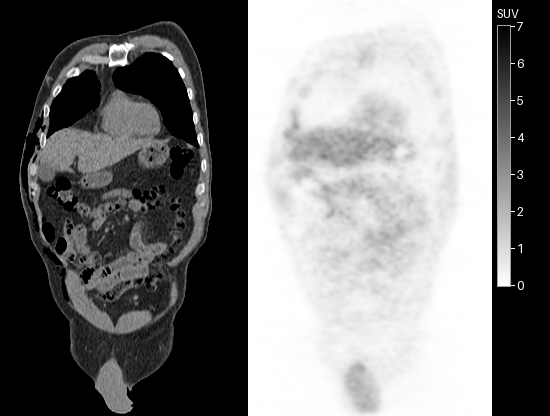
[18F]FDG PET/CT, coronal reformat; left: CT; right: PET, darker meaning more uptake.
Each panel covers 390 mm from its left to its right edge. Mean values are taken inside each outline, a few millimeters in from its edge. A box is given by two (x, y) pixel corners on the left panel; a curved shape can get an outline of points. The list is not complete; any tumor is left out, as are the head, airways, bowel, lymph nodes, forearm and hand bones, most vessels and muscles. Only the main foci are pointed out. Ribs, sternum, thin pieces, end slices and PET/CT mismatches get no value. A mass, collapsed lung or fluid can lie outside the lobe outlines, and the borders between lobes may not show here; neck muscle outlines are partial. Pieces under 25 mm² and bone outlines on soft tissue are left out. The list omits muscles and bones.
The plane lies in the front part of the trunk.
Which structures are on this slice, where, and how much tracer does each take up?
Structures:
- Gallbladder: (37, 161)-(54, 181); SUVmean 1.3
- Liver: (40, 129)-(154, 171); SUVmean 2.3
- Left lower lobe: (193, 142)-(196, 145)
- Right middle lobe: (48, 86)-(98, 134); SUVmean 0.3
- Left upper lobe: (113, 52)-(196, 141); SUVmean 0.3
- Right upper lobe: (65, 71)-(99, 87)
- Stomach: (138, 141)-(169, 166) and (81, 171)-(112, 188); SUVmean 1.2
- Myocardium: (130, 101)-(161, 136); SUVmean 1.3
- Left ventricle: (137, 107)-(157, 132); SUVmean 1.3
- Right ventricle: (101, 90)-(138, 136); SUVmean 1.4